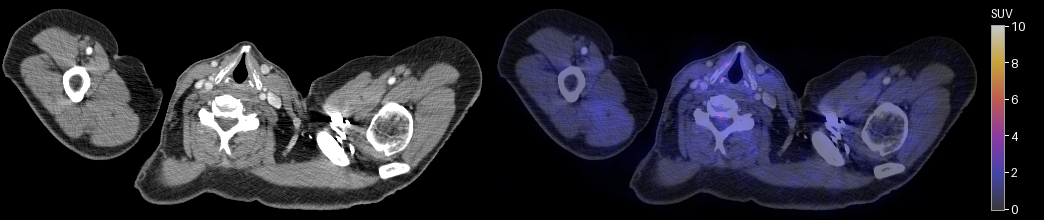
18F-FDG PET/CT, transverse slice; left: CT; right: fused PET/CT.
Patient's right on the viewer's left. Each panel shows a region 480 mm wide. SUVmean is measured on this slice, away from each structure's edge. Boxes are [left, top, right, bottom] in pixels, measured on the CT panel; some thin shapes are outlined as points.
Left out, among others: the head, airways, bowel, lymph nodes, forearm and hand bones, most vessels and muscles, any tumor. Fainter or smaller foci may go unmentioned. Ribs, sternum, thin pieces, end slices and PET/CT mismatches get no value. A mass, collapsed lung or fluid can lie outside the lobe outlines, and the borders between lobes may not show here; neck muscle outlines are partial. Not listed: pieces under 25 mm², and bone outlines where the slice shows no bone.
Level of the middle cervical spine.
The right thyroid lobe is at [209, 75, 213, 81]. The left deep back muscles (part) are at [232, 135, 256, 162], SUVmean 1.2. Right deep back muscles (part), [194, 134, 213, 156], SUVmean 1.3. The left clavicle is at [315, 131, 352, 165], SUVmean 0.8. Left humerus, [366, 103, 412, 158], SUVmean 0.7. Right humerus [63, 66, 89, 102]: SUVmean 0.8. Left scapula [380, 159, 408, 178] and [335, 123, 349, 143] and [350, 146, 353, 157]: SUVmean 0.5. Cervical vertebrae (parts of two levels): [215, 95, 239, 107] and outline 214,101 220,112 230,114 240,103 240,113 244,117 256,114 256,128 235,131 228,138 230,153 221,148 217,129 201,122 198,116 200,109 205,109 224,132 236,126 240,120 237,116 218,116 212,111.